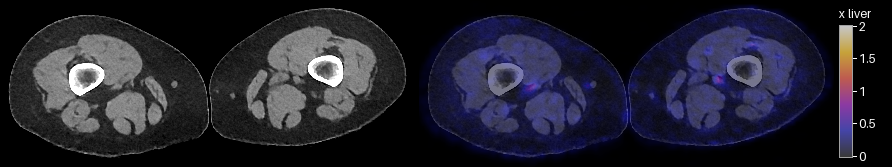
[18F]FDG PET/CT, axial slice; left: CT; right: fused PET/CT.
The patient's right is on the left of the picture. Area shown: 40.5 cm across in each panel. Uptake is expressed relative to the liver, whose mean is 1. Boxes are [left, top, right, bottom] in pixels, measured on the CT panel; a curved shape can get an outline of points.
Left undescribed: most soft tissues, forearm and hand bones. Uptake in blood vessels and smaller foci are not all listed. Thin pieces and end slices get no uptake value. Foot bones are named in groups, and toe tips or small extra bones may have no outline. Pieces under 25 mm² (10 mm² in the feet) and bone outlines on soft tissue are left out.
The slice passes through the thighs.
[{"structure": "left femur", "location": "[308, 54, 344, 85]", "uptake": "mean uptake 0.1 times the liver's"}, {"structure": "right femur", "location": "[68, 62, 104, 95]", "uptake": "mean uptake 0.1 times the liver's"}]